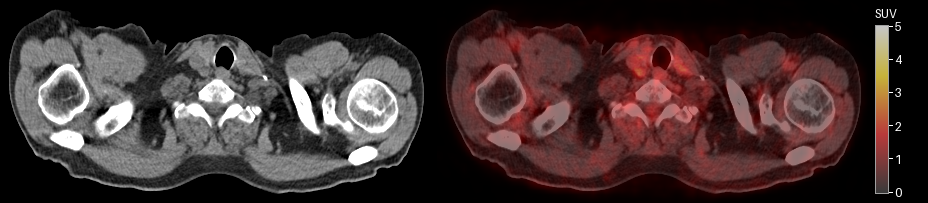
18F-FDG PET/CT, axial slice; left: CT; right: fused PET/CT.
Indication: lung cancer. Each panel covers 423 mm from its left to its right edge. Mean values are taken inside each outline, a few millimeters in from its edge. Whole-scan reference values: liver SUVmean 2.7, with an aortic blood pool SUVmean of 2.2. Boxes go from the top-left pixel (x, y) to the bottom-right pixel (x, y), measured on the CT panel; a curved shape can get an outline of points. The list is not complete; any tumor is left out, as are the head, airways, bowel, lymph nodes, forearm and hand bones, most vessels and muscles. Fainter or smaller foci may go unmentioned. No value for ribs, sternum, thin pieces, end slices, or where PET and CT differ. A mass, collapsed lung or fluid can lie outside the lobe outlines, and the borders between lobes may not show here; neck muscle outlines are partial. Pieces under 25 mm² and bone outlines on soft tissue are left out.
Level of the lower cervical spine.
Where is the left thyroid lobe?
At (235, 53) to (245, 67).
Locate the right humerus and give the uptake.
At (38, 64) to (89, 124); SUVmean 0.4.
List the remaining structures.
Left humerus: (347, 78) to (397, 133); SUVmean 0.4
Right thyroid lobe: (201, 47) to (215, 65)
Left deep back muscles (part): (221, 120) to (250, 150); SUVmean 0.8
Right clavicle: (94, 100) to (133, 133); SUVmean 0.5
Vertebrae (parts of two levels): (199, 80) to (235, 101) and (175, 103) to (203, 116) and (230, 105) to (254, 122) and (218, 108) to (237, 125) and (191, 109) to (212, 125); SUVmean 1.1
Left clavicle: (289, 78) to (319, 133); SUVmean 0.4
Right scapula: (51, 128) to (82, 149); SUVmean 0.6
Left rib: (252, 107) to (260, 112)
Left scapula: (323, 98) to (357, 133) and (349, 146) to (377, 164); SUVmean 0.5
Right deep back muscles (part): (179, 119) to (206, 145); SUVmean 1.1